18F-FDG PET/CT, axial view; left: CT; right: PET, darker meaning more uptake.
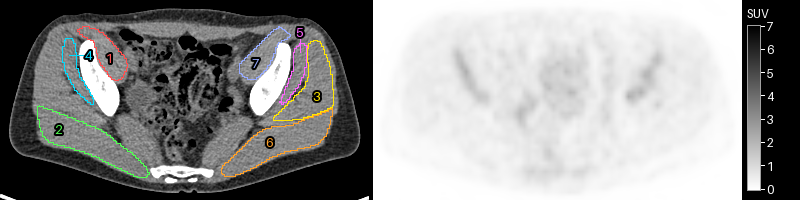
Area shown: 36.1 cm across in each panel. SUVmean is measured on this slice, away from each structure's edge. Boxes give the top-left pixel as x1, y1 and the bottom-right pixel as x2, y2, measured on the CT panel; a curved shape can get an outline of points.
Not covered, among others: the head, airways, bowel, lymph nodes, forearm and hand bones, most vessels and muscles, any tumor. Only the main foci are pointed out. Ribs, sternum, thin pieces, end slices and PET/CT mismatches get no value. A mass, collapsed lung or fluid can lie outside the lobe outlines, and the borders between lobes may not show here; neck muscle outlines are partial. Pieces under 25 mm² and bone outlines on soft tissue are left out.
Pelvic level.
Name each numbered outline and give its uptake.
1: right iliopsoas, SUVmean 0.6
2: right gluteus maximus, SUVmean 0.4
3: left gluteus medius, SUVmean 0.6
4: right gluteus minimus, SUVmean 0.5
5: left gluteus minimus, SUVmean 0.6
6: left gluteus maximus, SUVmean 0.4
7: left iliopsoas, SUVmean 0.5
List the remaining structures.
Left external iliac artery: x1=234 y1=55 x2=241 y2=64
Right external iliac artery: x1=124 y1=48 x2=132 y2=56
Left external iliac vein: x1=228 y1=63 x2=238 y2=80
Right external iliac vein: x1=128 y1=57 x2=136 y2=71
Right gluteus medius: x1=36 y1=40 x2=96 y2=120; SUVmean 0.5
Left ilium: x1=251 y1=44 x2=290 y2=115; SUVmean 1.4
Right ilium: x1=80 y1=41 x2=118 y2=115; SUVmean 1.3
Sacrum: x1=151 y1=166 x2=213 y2=182